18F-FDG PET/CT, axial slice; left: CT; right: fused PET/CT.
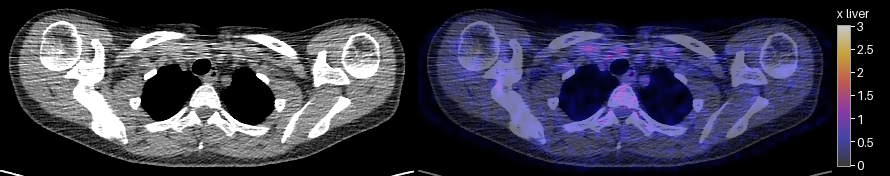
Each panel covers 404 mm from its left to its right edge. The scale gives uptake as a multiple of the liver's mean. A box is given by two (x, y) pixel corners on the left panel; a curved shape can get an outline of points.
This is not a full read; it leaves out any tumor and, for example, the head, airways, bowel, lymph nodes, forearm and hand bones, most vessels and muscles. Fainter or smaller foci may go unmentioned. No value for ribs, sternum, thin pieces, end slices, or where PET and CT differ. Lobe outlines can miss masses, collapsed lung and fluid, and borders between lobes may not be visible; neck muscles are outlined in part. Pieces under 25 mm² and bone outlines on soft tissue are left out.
Lower neck and top of the chest.
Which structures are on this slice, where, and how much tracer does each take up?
Left upper lobe, (222, 69)-(271, 122), mean uptake 0.2 times the liver's. Right upper lobe (143, 66)-(198, 119): mean uptake 0.2 times the liver's. The left deep back muscles are at (205, 128)-(230, 148), mean uptake 0.3 times the liver's. The right deep back muscles are at (171, 126)-(197, 148), mean uptake 0.3 times the liver's. Left clavicle, outline (256, 34) (283, 42) (296, 53) (297, 57) (289, 57) (247, 37), mean uptake 0.2 times the liver's. The right clavicle is at (130, 31)-(181, 49), mean uptake 0.4 times the liver's. Left humerus (341, 33)-(379, 78): mean uptake 0.3 times the liver's. The right humerus is at (40, 21)-(82, 70), mean uptake 0.3 times the liver's. Left scapula (313, 50)-(349, 86) and outline (339, 96) (349, 99) (351, 103) (331, 118) (322, 133) (309, 137) (311, 128) and (283, 110)-(302, 139): mean uptake 0.4 times the liver's. The right scapula is at outline (94, 39) (103, 50) (103, 72) (92, 88) (122, 122) (124, 141) (102, 136) (93, 129) (90, 112) (72, 94) (76, 80) (65, 76) (79, 59) (90, 61) (94, 58) (91, 43), mean uptake 0.4 times the liver's. Vertebrae (parts of two levels) (190, 84)-(220, 106) and (174, 111)-(198, 130) and (208, 112)-(233, 134): mean uptake 0.8 times the liver's. Right ribs at (144, 71)-(157, 79) and (130, 98)-(140, 108) and outline (189, 106) (188, 110) (172, 126) (164, 130) (154, 131) (146, 128) (147, 124) (167, 120). The left ribs are at (256, 74)-(267, 83) and (274, 100)-(284, 111) and outline (220, 107) (236, 121) (249, 126) (266, 128) (266, 130) (260, 134) (251, 134) (235, 129) (221, 114).